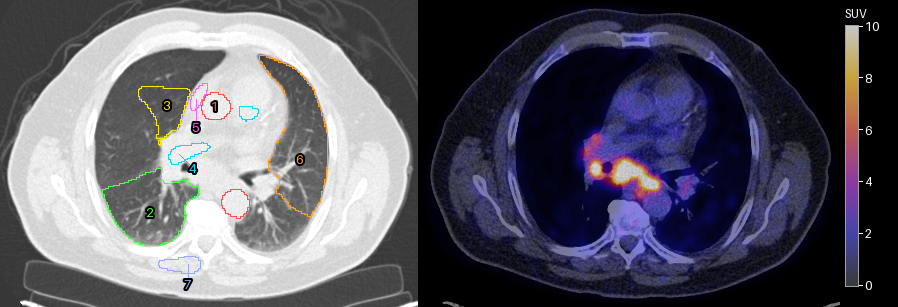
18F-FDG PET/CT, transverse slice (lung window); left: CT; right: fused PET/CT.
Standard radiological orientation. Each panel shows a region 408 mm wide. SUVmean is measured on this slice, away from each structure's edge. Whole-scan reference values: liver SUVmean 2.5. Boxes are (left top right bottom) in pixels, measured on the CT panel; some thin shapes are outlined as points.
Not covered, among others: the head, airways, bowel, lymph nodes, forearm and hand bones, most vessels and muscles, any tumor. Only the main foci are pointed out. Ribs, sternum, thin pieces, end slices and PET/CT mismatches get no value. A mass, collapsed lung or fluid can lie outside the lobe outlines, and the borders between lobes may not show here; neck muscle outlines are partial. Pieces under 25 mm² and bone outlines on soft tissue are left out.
The slice passes through the chest.
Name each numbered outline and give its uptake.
1: aorta, SUVmean 2.0, below the liver
2: right lower lobe, SUVmean 0.7, well below the liver
3: right middle lobe
4: pulmonary artery
5: right atrium
6: left upper lobe, SUVmean 0.6, well below the liver
7: right deep back muscles, SUVmean 0.8
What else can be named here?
Left lower lobe: (235 192 309 251); SUVmean 0.9, well below the liver
Right upper lobe: (94 48 224 190); SUVmean 0.4, well below the liver
Right ventricular outflow tract at its junction with the pulmonary artery: (230 72 270 110); SUVmean 1.1, below the liver
Left deep back muscles: (211 257 250 276); SUVmean 0.9
Left scapula: outline 362,179 366,181 365,190 348,207 344,225 330,239 322,243 322,240 341,224 343,211
Right scapula: outline 53,175 63,181 65,193 77,208 80,218 86,224 93,226 99,236 79,221 68,200 52,184
Sternum: (198 32 229 45)
Vertebrae (parts of two levels): (193 206 223 227) and (190 239 201 253) and (208 240 221 253) and (199 254 212 264)
Right ribs: (111 47 144 79) and (85 112 95 147) and (87 172 106 222) and outline 187,226 189,240 170,254 158,257 133,250 136,246 156,248 168,245 175,241
Left ribs: (284 52 309 78) and (328 119 335 159) and outline 327,200 329,200 329,207 320,227 314,236 301,247 308,236 316,215 and outline 228,228 231,238 240,247 269,261 247,262 237,255 223,241
An area of increased uptake lies in the chest, near the midline, next to the right lower lobe and the pulmonary artery, covering (159 132 240 200); peak above SUV 10, the top of the scale.